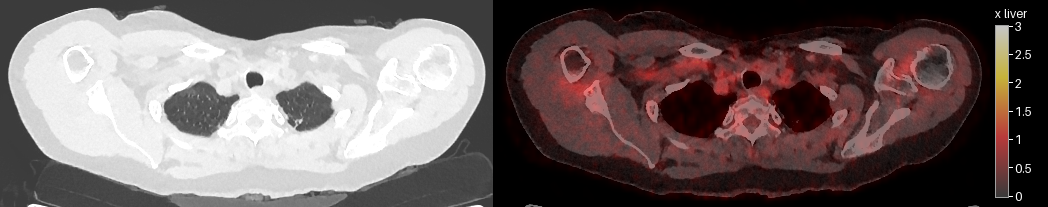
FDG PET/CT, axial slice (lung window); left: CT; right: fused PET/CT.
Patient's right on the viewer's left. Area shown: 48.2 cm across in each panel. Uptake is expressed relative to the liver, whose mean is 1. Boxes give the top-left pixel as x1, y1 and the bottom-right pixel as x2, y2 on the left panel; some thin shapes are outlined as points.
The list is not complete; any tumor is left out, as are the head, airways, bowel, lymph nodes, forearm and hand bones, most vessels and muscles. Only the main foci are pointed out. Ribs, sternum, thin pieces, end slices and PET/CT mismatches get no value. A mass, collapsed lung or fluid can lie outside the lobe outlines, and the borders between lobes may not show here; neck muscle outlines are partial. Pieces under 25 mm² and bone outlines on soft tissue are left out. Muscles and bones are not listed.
The slice passes through the thoracic inlet.
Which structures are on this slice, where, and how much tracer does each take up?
Outlined structures:
Left upper lobe: x1=276 y1=79 x2=338 y2=133; mean uptake 0.2 times the liver's
Right upper lobe: x1=161 y1=79 x2=240 y2=138; mean uptake 0.2 times the liver's
Left thyroid lobe: x1=253 y1=62 x2=278 y2=79; mean uptake 0.6 times the liver's
Right thyroid lobe: x1=238 y1=63 x2=252 y2=76